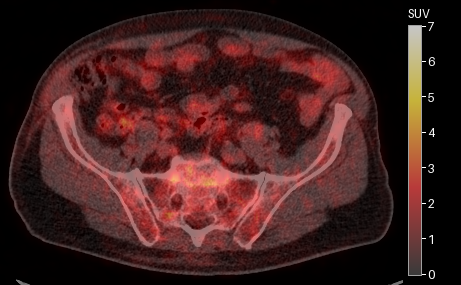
18F-FDG PET/CT, transverse slice; PET fused with CT.
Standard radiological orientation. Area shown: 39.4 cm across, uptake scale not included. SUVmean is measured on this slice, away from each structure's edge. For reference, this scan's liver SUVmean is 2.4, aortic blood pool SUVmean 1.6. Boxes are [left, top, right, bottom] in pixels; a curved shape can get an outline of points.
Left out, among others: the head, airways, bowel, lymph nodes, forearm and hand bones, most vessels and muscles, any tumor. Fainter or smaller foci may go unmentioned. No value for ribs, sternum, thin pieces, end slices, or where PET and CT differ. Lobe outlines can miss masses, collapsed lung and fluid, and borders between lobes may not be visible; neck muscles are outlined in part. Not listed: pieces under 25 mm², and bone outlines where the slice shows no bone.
The slice passes through the pelvis.
The left iliac artery is at [243, 122, 258, 130]. Right iliac artery at [161, 128, 172, 138]. Left iliac vein, [223, 145, 246, 164], SUVmean about 1.3, below the liver. The right iliac vein is at [156, 140, 169, 158]. Left deep back muscles, [206, 233, 231, 252], SUVmean about 1.3. Right deep back muscles, [163, 228, 191, 252], SUVmean about 1.1. The left gluteus maximus is at [261, 214, 325, 247], SUVmean about 0.7. Right gluteus maximus, [81, 210, 131, 241], SUVmean about 0.6. Left gluteus medius, outline 355,134 365,148 365,178 357,195 342,203 315,207 275,221 279,208 296,191 340,166 350,137, SUVmean about 0.8. The right gluteus medius is at [39, 137, 121, 216], SUVmean about 0.8. Left iliopsoas, [241, 114, 332, 173], SUVmean about 1.0. Right iliopsoas [76, 122, 157, 169]: SUVmean about 0.9. Left ilium, outline 336,103 343,103 351,115 343,127 334,159 317,175 295,187 278,204 248,249 239,246 233,236 258,198 264,174 291,176 308,167 320,155 332,133, SUVmean about 1.6. The right ilium is at outline 67,94 72,96 72,116 83,147 110,170 137,171 135,181 158,230 157,241 151,246 139,239 109,183 67,149 52,107 59,97, SUVmean about 1.6. Sacrum [136, 156, 263, 246]: SUVmean about 2.1.